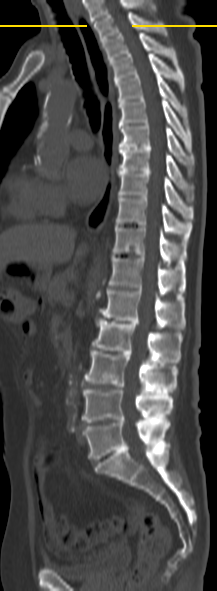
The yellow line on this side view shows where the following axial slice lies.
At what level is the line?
Level: T2.
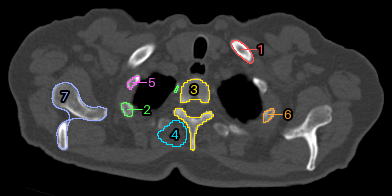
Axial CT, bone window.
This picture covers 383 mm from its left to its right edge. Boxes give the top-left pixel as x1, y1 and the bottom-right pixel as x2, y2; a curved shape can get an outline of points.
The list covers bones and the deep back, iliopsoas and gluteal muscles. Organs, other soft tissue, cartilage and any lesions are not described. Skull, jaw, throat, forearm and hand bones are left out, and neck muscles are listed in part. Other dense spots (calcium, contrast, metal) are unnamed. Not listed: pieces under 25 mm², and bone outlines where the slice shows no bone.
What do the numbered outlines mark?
1: left clavicle
2: right 2nd rib
3: T2 vertebra
4: right deep back muscles
5: right 1st rib
6: left 2nd rib
7: right scapula
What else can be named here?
Part of T3: x1=214 y1=123 x2=228 y2=135 and x1=158 y1=119 x2=169 y2=127
Left 1st rib: x1=254 y1=77 x2=266 y2=93
Left 3rd rib: x1=229 y1=126 x2=242 y2=133
Right clavicle: x1=127 y1=44 x2=153 y2=69
Left scapula: outline 320,104 330,107 331,120 315,132 318,153 315,166 310,170 307,168 310,155 307,142 301,137 282,141 281,136 286,128 299,124 311,108
Left deep back muscles: x1=198 y1=125 x2=222 y2=149